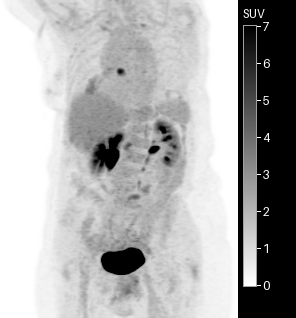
MIP of an FDG PET scan, left anterior oblique view, rotated 35°, shoulders to thighs, in inverted gray scale.
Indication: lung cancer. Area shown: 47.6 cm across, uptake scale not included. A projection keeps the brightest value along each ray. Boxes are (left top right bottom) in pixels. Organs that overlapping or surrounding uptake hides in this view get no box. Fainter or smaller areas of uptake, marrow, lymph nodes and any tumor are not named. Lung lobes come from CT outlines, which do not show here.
[{"structure": "liver", "location": "(66 89 131 165)", "uptake": "around SUV 2.9 as projected"}, {"structure": "spleen", "location": "(151 96 191 129)", "uptake": "around SUV 2.2 as projected"}, {"structure": "left kidney", "location": "(149 117 183 176)", "uptake": "peak above the display maximum of SUV 7"}, {"structure": "right kidney", "location": "(84 131 127 186)", "uptake": "peak above the display maximum of SUV 7"}, {"structure": "bladder", "location": "(99 245 147 276)", "uptake": "peak above the display maximum of SUV 7"}]
There is a focus of increased uptake in the chest, right of the midline (SUV up to 6.9 here), at (116 68 126 76).
Further areas of uptake project over the abdomen or pelvis at (124 143 132 149); SUV up to 5.1 here.